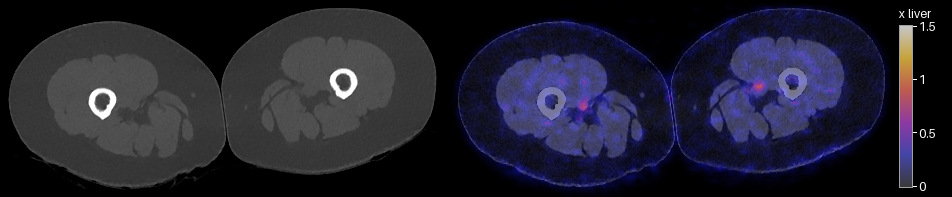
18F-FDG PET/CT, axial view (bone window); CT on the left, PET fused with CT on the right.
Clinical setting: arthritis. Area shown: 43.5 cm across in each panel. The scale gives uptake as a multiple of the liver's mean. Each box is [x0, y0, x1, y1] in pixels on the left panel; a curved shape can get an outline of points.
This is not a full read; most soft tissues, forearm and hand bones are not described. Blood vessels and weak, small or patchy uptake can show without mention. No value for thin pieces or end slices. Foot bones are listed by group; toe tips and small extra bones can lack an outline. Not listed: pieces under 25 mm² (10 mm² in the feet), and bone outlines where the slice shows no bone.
Thigh level.
[{"structure": "left femur", "location": "[329, 67, 359, 99]", "uptake": "mean uptake 0.2 times the liver's"}, {"structure": "right femur", "location": "[88, 86, 116, 119]", "uptake": "mean uptake 0.2 times the liver's"}]